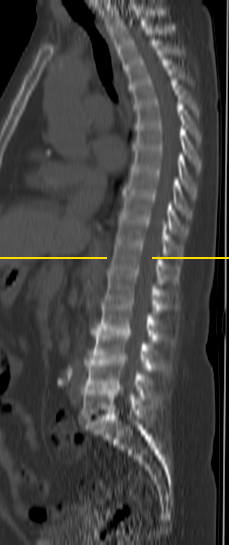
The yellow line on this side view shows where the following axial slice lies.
The line crosses the T12 vertebral body.
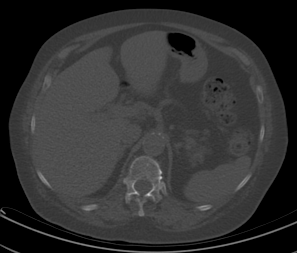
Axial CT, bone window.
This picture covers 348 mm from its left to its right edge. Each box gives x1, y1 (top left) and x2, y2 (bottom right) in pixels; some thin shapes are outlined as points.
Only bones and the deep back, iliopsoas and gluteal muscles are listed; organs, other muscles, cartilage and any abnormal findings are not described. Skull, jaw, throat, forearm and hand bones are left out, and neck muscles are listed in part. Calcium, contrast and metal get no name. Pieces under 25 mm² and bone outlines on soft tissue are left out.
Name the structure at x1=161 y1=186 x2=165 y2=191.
Left 12th rib.
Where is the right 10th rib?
At x1=37 y1=170 x2=50 y2=187.
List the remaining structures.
Right 11th rib: x1=81 y1=205 x2=97 y2=210
Left 9th rib: x1=260 y1=126 x2=263 y2=140
Right deep back muscles: x1=90 y1=199 x2=136 y2=222
T12 vertebra: x1=125 y1=156 x2=161 y2=202
Left deep back muscles: x1=146 y1=201 x2=193 y2=227
Left 10th rib: x1=236 y1=174 x2=251 y2=190
Right 9th rib: x1=31 y1=115 x2=34 y2=131
Part of T11: x1=137 y1=200 x2=144 y2=215
Left 11th rib: x1=197 y1=205 x2=211 y2=210